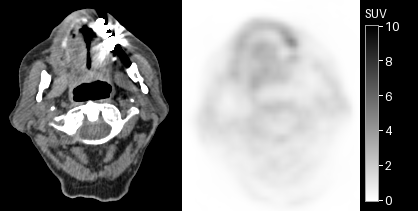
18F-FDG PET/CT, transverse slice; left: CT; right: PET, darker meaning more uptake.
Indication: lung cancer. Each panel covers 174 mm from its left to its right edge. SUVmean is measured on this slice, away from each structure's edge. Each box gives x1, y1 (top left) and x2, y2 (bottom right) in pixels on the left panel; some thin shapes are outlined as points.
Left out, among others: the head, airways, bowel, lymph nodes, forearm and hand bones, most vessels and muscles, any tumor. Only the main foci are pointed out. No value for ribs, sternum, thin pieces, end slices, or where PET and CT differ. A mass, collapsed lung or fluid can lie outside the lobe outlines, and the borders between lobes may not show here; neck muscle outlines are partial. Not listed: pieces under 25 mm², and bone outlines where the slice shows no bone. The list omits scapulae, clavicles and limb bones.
Level of the upper cervical spine.
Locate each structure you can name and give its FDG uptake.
Cervical vertebrae (parts of two levels): outline 89,102 114,105 121,119 127,117 127,111 132,107 137,108 137,113 127,118 116,133 112,132 112,125 104,120 103,111 97,106 83,111 82,120 74,132 53,126 55,119 and x1=87 y1=107 x2=97 y2=120 and x1=84 y1=138 x2=108 y2=143; SUVmean 1.7
There is a focus of increased uptake at the level of the upper neck, over 4 cm in front of the spine (peak SUV 4.6 in this picture), at x1=103 y1=33 x2=113 y2=46.